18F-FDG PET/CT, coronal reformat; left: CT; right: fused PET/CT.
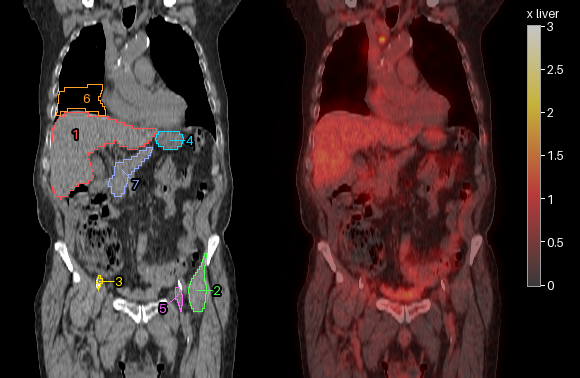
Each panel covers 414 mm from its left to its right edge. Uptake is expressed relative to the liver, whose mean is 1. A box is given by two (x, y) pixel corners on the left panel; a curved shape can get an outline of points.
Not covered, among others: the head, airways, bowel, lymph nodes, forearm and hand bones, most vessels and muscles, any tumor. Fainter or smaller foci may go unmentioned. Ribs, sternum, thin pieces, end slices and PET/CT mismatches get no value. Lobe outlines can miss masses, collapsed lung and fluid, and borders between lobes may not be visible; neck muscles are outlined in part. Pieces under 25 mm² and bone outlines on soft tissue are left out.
The plane lies in the middle of the trunk.
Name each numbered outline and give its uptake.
1: liver, mean uptake on this slice 1.0 times the whole liver's mean
2: left iliopsoas, mean uptake 0.3 times the liver's
3: right external iliac or femoral artery
4: stomach, mean uptake 0.7 times the liver's
5: left external iliac or femoral vein
6: right middle lobe, mean uptake 0.3 times the liver's
7: pancreas, mean uptake 0.7 times the liver's
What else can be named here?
Urinary bladder: (144, 300)-(149, 302)
Gallbladder: (92, 159)-(101, 171)
Left lower lobe: (186, 119)-(215, 136)
Left upper lobe: (146, 16)-(212, 121); mean uptake 0.2 times the liver's
Right upper lobe: (60, 25)-(105, 90); mean uptake 0.2 times the liver's
Myocardium: outline (155, 87) (167, 87) (168, 91) (174, 91) (175, 94) (179, 94) (185, 100) (185, 115) (179, 124) (172, 124) (171, 127) (162, 127) (161, 124) (150, 124) (143, 115) (141, 109) (146, 109) (159, 122) (172, 122) (173, 119) (177, 118) (180, 111) (178, 100) (174, 96) (167, 96) (166, 93) (161, 93) (160, 96) (151, 96) (151, 91) (154, 91); mean uptake 0.6 times the liver's
Right atrium: (102, 91)-(137, 121); mean uptake 0.8 times the liver's
Left ventricle: (142, 94)-(179, 121); mean uptake 0.6 times the liver's
Right ventricle: (134, 109)-(149, 124)
Aorta: (115, 34)-(147, 102); mean uptake 0.7 times the liver's
Left external iliac or femoral artery: (178, 278)-(185, 293)
Right external iliac or femoral vein: (99, 284)-(105, 296)
Portal and splenic vein: (108, 144)-(113, 146) and (119, 159)-(122, 161)
Pulmonary artery: (134, 59)-(153, 83); mean uptake 0.7 times the liver's
Left gluteus minimus: (214, 253)-(216, 258)
Right gluteus minimus: (59, 259)-(65, 283)
Right iliopsoas: (73, 266)-(95, 305) and (73, 309)-(88, 327); mean uptake 0.6 times the liver's
Left pubic bone: (142, 300)-(166, 321); mean uptake 0.7 times the liver's
Left ilium: (207, 237)-(218, 265); mean uptake 0.4 times the liver's
Right pubic bone: (114, 300)-(140, 321); mean uptake 0.8 times the liver's
Right ilium: outline (59, 241) (66, 247) (72, 271) (70, 271) (66, 265) (66, 262) (58, 250) (55, 249) (55, 244) (58, 244) and (74, 272)-(78, 280); mean uptake 0.5 times the liver's
Left clavicle: (164, 0)-(174, 5)
Right clavicle: (82, 0)-(92, 5)
Right ribs: (86, 22)-(94, 24) and (71, 31)-(78, 40) and (61, 47)-(67, 55) and (56, 66)-(61, 74) and (53, 84)-(58, 96) and (51, 106)-(55, 118) and (46, 131)-(50, 146)
Left ribs: (165, 19)-(174, 21) and (183, 28)-(190, 33) and (194, 44)-(201, 52) and (205, 81)-(209, 90) and (208, 100)-(215, 111) and (216, 125)-(221, 146)
Focal uptake in the chest, right of the midline, at (116, 37)-(122, 40): peak uptake 1.8 times the liver's mean.